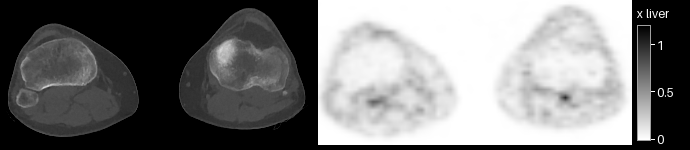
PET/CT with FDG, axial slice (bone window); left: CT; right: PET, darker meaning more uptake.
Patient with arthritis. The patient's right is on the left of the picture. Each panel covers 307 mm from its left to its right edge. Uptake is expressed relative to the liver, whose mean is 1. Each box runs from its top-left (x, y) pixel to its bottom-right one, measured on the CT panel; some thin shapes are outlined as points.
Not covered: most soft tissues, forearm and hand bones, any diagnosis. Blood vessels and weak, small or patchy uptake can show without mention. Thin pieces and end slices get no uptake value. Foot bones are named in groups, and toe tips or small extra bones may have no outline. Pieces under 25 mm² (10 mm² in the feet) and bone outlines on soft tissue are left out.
Level of the knees.
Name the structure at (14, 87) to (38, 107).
Right fibula, mean uptake 0.1 times the liver's.
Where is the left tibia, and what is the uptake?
At (211, 38) to (288, 90); mean uptake 0.1 times the liver's.
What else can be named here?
Left fibula: (280, 88) to (288, 95)
Right tibia: (20, 38) to (96, 90); mean uptake 0.1 times the liver's